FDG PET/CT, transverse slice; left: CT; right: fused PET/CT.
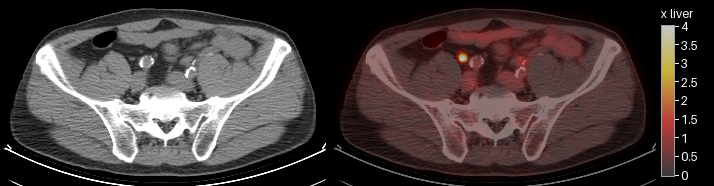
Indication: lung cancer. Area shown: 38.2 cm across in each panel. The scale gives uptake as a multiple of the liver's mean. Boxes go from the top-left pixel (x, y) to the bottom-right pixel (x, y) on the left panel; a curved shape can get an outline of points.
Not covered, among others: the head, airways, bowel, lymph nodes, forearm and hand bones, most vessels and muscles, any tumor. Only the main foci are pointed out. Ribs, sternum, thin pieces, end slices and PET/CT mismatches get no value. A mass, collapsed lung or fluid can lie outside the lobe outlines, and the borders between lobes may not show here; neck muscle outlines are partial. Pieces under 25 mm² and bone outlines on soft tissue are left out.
Pelvic level.
The left iliac artery is at outline (205, 46) (214, 46) (217, 52) (200, 60) (195, 65) (195, 74) (193, 76) (186, 76) (185, 71) (194, 65) (193, 61) (197, 59) (199, 54) (204, 53). The right iliac artery is at (139, 56) to (152, 68). Left iliac vein, (167, 71) to (193, 90), mean uptake 0.7 times the liver's. Right iliac vein, (131, 72) to (144, 90), mean uptake 0.8 times the liver's. The left deep back muscles are at (169, 139) to (191, 163), mean uptake 0.3 times the liver's. Right deep back muscles, (138, 139) to (161, 163), mean uptake 0.3 times the liver's. Left gluteus maximus, (214, 126) to (280, 161), mean uptake 0.3 times the liver's. Right gluteus maximus, (50, 129) to (112, 162), mean uptake 0.3 times the liver's. Left gluteus medius, (222, 67) to (301, 137), mean uptake 0.3 times the liver's. The right gluteus medius is at (27, 76) to (107, 140), mean uptake 0.3 times the liver's. Left gluteus minimus: (251, 74) to (281, 99). Right gluteus minimus: (51, 83) to (69, 97). Left iliopsoas (197, 45) to (270, 95): mean uptake 0.2 times the liver's. Right iliopsoas, (61, 54) to (130, 99), mean uptake 0.3 times the liver's. Left ilium outline (277, 38) (284, 41) (290, 50) (281, 60) (273, 78) (232, 108) (220, 127) (208, 156) (197, 159) (193, 153) (193, 143) (200, 127) (215, 108) (215, 98) (232, 97) (251, 86) (264, 71): mean uptake 0.3 times the liver's. Right ilium, outline (48, 44) (71, 86) (100, 101) (115, 102) (116, 115) (134, 135) (137, 151) (131, 161) (125, 161) (114, 154) (110, 133) (98, 113) (41, 71) (36, 56), mean uptake 0.4 times the liver's. Sacrum, (116, 93) to (214, 144), mean uptake 0.4 times the liver's.
There is also increased uptake at (129, 53) to (136, 61) (peak above 4 times the liver's mean, the top of the scale), outside the named organs.